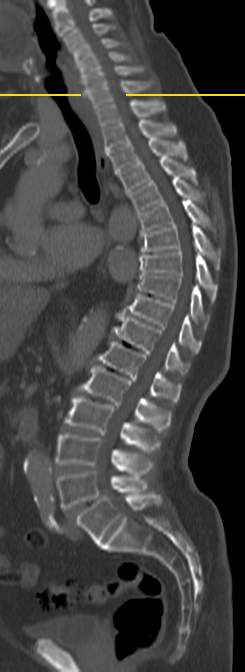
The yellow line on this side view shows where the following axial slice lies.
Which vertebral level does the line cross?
The slice is at C7.
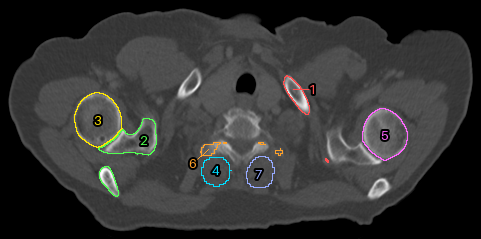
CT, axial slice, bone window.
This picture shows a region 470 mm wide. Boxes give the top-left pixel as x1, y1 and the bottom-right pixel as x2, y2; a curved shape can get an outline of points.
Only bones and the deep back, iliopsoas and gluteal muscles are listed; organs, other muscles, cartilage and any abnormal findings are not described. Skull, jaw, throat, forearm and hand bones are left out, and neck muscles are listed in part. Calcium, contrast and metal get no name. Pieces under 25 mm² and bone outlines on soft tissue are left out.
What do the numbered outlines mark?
1: left clavicle
2: right scapula
3: right humerus
4: right deep back muscles (part)
5: left humerus
6: T1 vertebra
7: left deep back muscles (part)
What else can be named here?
C7 vertebra: x1=212 y1=108 x2=271 y2=139 and outline 218,140 223,140 223,144 228,144 241,156 248,153 255,144 266,144 268,147 263,152 255,153 246,163 241,161 235,164 228,153 217,149 221,143
Right clavicle: x1=177 y1=69 x2=202 y2=99
Left scapula: x1=326 y1=129 x2=383 y2=165 and x1=368 y1=177 x2=390 y2=199